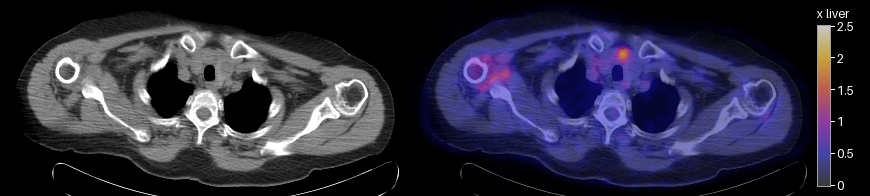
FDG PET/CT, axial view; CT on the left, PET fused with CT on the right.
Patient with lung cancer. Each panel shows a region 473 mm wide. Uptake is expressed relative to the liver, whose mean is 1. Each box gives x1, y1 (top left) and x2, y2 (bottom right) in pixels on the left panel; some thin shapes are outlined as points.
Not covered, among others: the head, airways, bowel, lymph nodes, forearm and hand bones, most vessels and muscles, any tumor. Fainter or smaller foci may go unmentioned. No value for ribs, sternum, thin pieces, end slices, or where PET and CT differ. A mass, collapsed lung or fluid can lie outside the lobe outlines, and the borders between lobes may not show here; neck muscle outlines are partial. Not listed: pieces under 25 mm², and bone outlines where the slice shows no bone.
The slice passes through the thoracic inlet.
On this slice:
- Left upper lobe: x1=224 y1=81 x2=269 y2=132; mean uptake 0.2 times the liver's
- Right upper lobe: x1=148 y1=65 x2=191 y2=115; mean uptake 0.3 times the liver's
- Left thyroid lobe: x1=212 y1=53 x2=229 y2=83; mean uptake 0.6 times the liver's away from the focus
- Right thyroid lobe: x1=192 y1=51 x2=212 y2=73
- Left deep back muscles: x1=205 y1=129 x2=223 y2=148; mean uptake 0.6 times the liver's
- Right deep back muscles: x1=174 y1=122 x2=196 y2=141; mean uptake 0.5 times the liver's
- Left clavicle: x1=231 y1=41 x2=258 y2=57; mean uptake 0.4 times the liver's
- Right clavicle: x1=178 y1=34 x2=196 y2=50
- Left humerus: x1=331 y1=79 x2=367 y2=115; mean uptake 0.3 times the liver's
- Right humerus: x1=56 y1=57 x2=80 y2=82; mean uptake 0.8 times the liver's
- Left scapula: outline 327,97 339,113 337,117 324,118 314,130 299,137 289,147 288,153 264,149 268,140 281,140 299,132 305,126 311,109; mean uptake 0.3 times the liver's
- Right scapula: outline 87,79 101,89 112,113 131,127 145,130 146,134 142,139 110,116 97,99 83,94 81,87
- Vertebrae (parts of three levels): x1=195 y1=91 x2=215 y2=102 and outline 195,100 207,104 214,102 217,107 218,121 202,132 200,143 197,143 199,132 196,125 185,115 and x1=176 y1=121 x2=180 y2=126 and x1=218 y1=127 x2=226 y2=136
- Right ribs: outline 169,42 171,42 171,51 165,63 161,69 155,72 152,71 151,69 152,65 155,63 155,59 163,57 162,54 167,50 and x1=140 y1=90 x2=150 y2=103 and x1=187 y1=97 x2=192 y2=104 and x1=151 y1=118 x2=177 y2=124
- Left ribs: x1=250 y1=62 x2=264 y2=84 and x1=269 y1=100 x2=279 y2=117 and x1=219 y1=101 x2=222 y2=109 and outline 223,122 232,131 244,134 259,131 271,123 273,125 262,135 244,138 233,136 227,132 221,125
A focus of increased uptake lies at the edge of the left thyroid lobe, at x1=211 y1=49 x2=219 y2=59; peak uptake 1.8 times the liver's mean.